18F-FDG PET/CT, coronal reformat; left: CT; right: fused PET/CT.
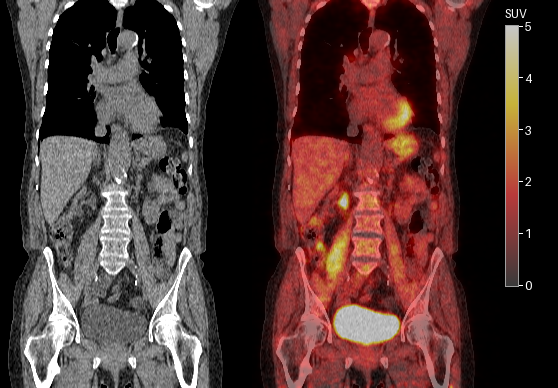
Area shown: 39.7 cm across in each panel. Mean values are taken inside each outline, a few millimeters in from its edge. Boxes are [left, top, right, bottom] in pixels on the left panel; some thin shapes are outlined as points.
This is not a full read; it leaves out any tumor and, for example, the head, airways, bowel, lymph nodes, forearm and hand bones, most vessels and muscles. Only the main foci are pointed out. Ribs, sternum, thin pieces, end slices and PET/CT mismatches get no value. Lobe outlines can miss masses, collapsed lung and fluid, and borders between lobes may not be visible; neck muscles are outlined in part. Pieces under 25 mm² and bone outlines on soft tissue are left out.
The plane lies in the middle of the trunk.
[{"structure": "left adrenal gland", "location": "[132, 159, 140, 170]"}, {"structure": "urinary bladder", "location": "[81, 307, 146, 342]", "uptake": "peak above SUV 5, the top of the scale"}, {"structure": "right kidney", "location": "[71, 195, 78, 209]"}, {"structure": "liver", "location": "[40, 135, 94, 224]", "uptake": "SUVmean 1.9"}, {"structure": "left lower lobe", "location": "[180, 127, 187, 132] and [132, 133, 139, 138]"}, {"structure": "right lower lobe", "location": "[38, 109, 108, 141]", "uptake": "SUVmean 0.4"}, {"structure": "right middle lobe", "location": "[42, 82, 94, 119]", "uptake": "SUVmean 0.4"}, {"structure": "left upper lobe", "location": "[123, 0, 187, 126]", "uptake": "SUVmean 0.4"}, {"structure": "right upper lobe", "location": "[47, 0, 115, 93]", "uptake": "SUVmean 0.3"}, {"structure": "pancreas", "location": "[139, 157, 148, 168]", "uptake": "SUVmean 1.4"}, {"structure": "spleen", "location": "[182, 152, 187, 160]"}, {"structure": "stomach", "location": "[133, 135, 166, 158]", "uptake": "SUVmean 2.9"}, {"structure": "myocardium", "location": "outline 144,96 152,97 156,101 160,115 159,121 155,126 141,132 140,130 134,130 130,126 129,120 131,118 138,124 145,124 151,119 153,112 149,105 142,100", "uptake": "SUVmean 3.2"}, {"structure": "left atrium", "location": "[105, 86, 140, 117]", "uptake": "SUVmean 1.6"}, {"structure": "right atrium", "location": "[96, 101, 110, 119]", "uptake": "SUVmean 1.1"}, {"structure": "left ventricle", "location": "[132, 101, 152, 123]", "uptake": "SUVmean 2.1"}, {"structure": "aorta", "location": "[108, 129, 129, 183] and [118, 32, 134, 46]", "uptake": "SUVmean 1.3"}, {"structure": "left iliac artery", "location": "[134, 264, 139, 273]"}, {"structure": "left iliac vein", "location": "[126, 261, 134, 273] and [142, 287, 146, 299]"}, {"structure": "right iliac vein", "location": "outline 95,261 98,261 98,267 96,268 95,275 90,281 88,290 86,293 83,293 83,287 87,282 87,279 92,271 93,262"}, {"structure": "inferior vena cava", "location": "[94, 118, 110, 136] and [93, 148, 98, 166]"}, {"structure": "pulmonary artery", "location": "[96, 54, 136, 81]", "uptake": "SUVmean 1.2"}, {"structure": "left gluteus medius", "location": "[184, 261, 204, 327]", "uptake": "SUVmean 1.1"}, {"structure": "right gluteus medius", "location": "[23, 257, 45, 335]", "uptake": "SUVmean 1.2"}, {"structure": "left gluteus minimus", "location": "[177, 279, 192, 329]", "uptake": "SUVmean 1.0"}, {"structure": "right gluteus minimus", "location": "outline 47,281 51,285 53,303 39,331 33,333 45,305", "uptake": "SUVmean 1.0"}, {"structure": "left iliopsoas", "location": "outline 133,217 137,219 143,232 156,282 165,281 175,268 178,268 178,275 173,284 157,305 152,305 146,295 144,281 135,258 132,230", "uptake": "SUVmean 2.0"}, {"structure": "right iliopsoas", "location": "outline 96,217 100,219 100,226 98,227 98,243 96,244 91,271 76,299 73,303 69,303 60,290 57,279 62,274 69,279 73,278 77,251 85,232", "uptake": "SUVmean 2.6 away from the focus"}, {"structure": "left ilium and acetabulum", "location": "outline 184,247 187,247 190,251 190,258 185,264 179,279 178,290 176,291 174,310 178,315 178,320 163,321 156,329 154,327 151,332 152,340 149,340 149,324 153,313 179,275 179,257", "uptake": "SUVmean 1.4"}, {"structure": "left inferior pubic (ischiopubic) ramus", "location": "[127, 356, 134, 366]"}, {"structure": "right ilium and acetabulum", "location": "outline 44,247 49,247 51,251 53,278 72,307 78,324 79,342 76,342 75,336 67,325 64,323 51,323 49,320 54,306 54,294 52,293 52,283 42,252", "uptake": "SUVmean 1.4"}, {"structure": "right inferior pubic (ischiopubic) ramus", "location": "[93, 356, 100, 368]"}, {"structure": "left femur", "location": "[155, 321, 201, 387]", "uptake": "SUVmean 0.8"}, {"structure": "right femur", "location": "[24, 321, 72, 387]", "uptake": "SUVmean 0.8"}, {"structure": "left humerus", "location": "[193, 0, 215, 6]", "uptake": "SUVmean 0.7"}, {"structure": "left scapula", "location": "[196, 6, 203, 10]"}, {"structure": "vertebrae (parts of six levels)", "location": "[110, 0, 126, 3] and [113, 4, 123, 6] and [102, 191, 126, 209] and [101, 216, 129, 233] and [99, 236, 129, 256] and [101, 261, 124, 273]", "uptake": "SUVmean 2.3"}, {"structure": "right ribs", "location": "[64, 2, 72, 8] and [54, 15, 57, 21] and [48, 28, 51, 36] and [46, 41, 49, 50] and [45, 60, 48, 68] and [43, 84, 47, 95] and [40, 107, 44, 117] and [36, 129, 37, 140] and [35, 156, 37, 166]"}, {"structure": "left ribs", "location": "[165, 6, 171, 12] and [177, 22, 181, 29] and [181, 39, 184, 46] and [183, 54, 185, 61] and [184, 71, 187, 80] and [185, 94, 188, 104] and [186, 114, 190, 121] and [190, 137, 192, 145] and [189, 167, 190, 173]"}]
Focal uptake in the right psoas, at [77, 249, 87, 261]: peak SUV 4.4 in this picture.
There is increased uptake at [88, 195, 94, 207] (peak above SUV 5, the top of the scale).